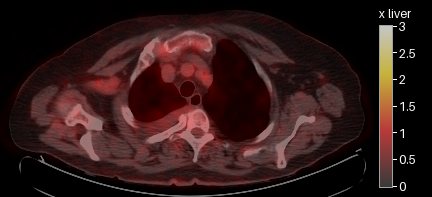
PET/CT with FDG, axial slice; fused image.
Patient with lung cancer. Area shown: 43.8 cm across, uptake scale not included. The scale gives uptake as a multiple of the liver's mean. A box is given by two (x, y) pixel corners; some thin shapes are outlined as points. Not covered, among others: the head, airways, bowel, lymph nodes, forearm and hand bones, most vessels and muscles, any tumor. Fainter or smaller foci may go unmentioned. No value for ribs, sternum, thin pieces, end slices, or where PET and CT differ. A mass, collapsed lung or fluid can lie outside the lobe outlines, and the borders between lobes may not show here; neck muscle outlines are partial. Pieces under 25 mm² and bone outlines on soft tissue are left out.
The slice passes through the chest.
[{"structure": "left upper lobe", "location": "(204, 43)-(268, 139)", "uptake": "mean uptake 0.2 times the liver's"}, {"structure": "right upper lobe", "location": "(129, 66)-(185, 122)", "uptake": "mean uptake 0.4 times the liver's"}, {"structure": "left deep back muscles", "location": "(201, 143)-(224, 162)", "uptake": "mean uptake 0.3 times the liver's"}, {"structure": "right deep back muscles", "location": "(162, 141)-(191, 161)", "uptake": "mean uptake 0.4 times the liver's"}, {"structure": "right humerus", "location": "(59, 102)-(78, 118)"}, {"structure": "left scapula", "location": "outline (300, 115) (313, 116) (314, 120) (305, 121) (297, 127) (284, 149) (286, 162) (283, 166) (278, 166) (276, 151) (263, 148) (253, 156) (255, 149) (286, 137)"}, {"structure": "right scapula", "location": "outline (78, 105) (103, 120) (100, 128) (92, 131) (90, 139) (96, 159) (91, 158) (80, 145) (80, 139) (87, 131) (85, 126) (81, 123) (68, 125) (65, 122) (65, 118)", "uptake": "mean uptake 0.5 times the liver's"}, {"structure": "sternum", "location": "(165, 31)-(212, 52)"}, {"structure": "vertebra", "location": "outline (198, 109) (206, 115) (208, 128) (205, 131) (195, 126) (189, 132) (197, 139) (206, 135) (211, 135) (212, 138) (200, 147) (194, 161) (195, 151) (187, 140) (182, 137) (173, 140) (169, 138) (175, 133) (184, 132) (190, 114)", "uptake": "mean uptake 0.7 times the liver's"}, {"structure": "right ribs", "location": "outline (151, 42) (153, 42) (151, 62) (131, 83) (141, 53) and (122, 107)-(134, 126) and outline (180, 120) (184, 122) (184, 125) (180, 129) (161, 140) (152, 142) (148, 140) (150, 137) (175, 126)"}, {"structure": "left ribs", "location": "(251, 52)-(271, 91) and (255, 124)-(272, 142)"}]